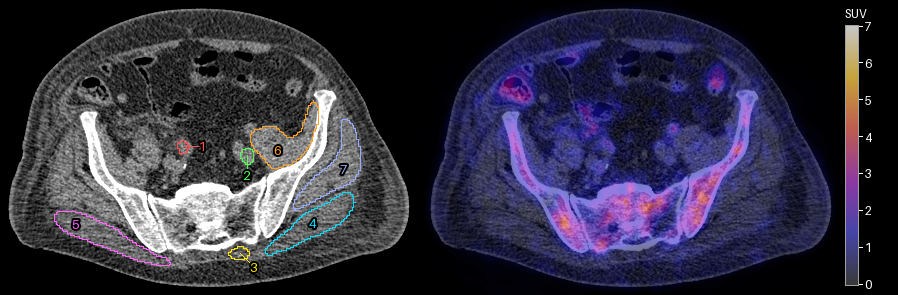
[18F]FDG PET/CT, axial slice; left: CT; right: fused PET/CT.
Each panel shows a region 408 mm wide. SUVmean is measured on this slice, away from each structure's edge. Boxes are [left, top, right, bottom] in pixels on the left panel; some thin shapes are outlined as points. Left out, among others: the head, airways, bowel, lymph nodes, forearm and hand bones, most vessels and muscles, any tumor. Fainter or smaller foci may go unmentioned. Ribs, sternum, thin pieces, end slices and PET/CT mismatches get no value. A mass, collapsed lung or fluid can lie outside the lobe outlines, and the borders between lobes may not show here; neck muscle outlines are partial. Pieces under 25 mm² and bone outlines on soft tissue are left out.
The slice passes through the pelvis.
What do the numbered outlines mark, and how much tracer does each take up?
1: right iliac artery
2: left iliac vein
3: left deep back muscles
4: left gluteus maximus, SUVmean 0.5
5: right gluteus maximus, SUVmean 0.5
6: left iliopsoas, SUVmean 0.9
7: left gluteus medius, SUVmean 0.5
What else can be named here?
Left iliac artery: [245, 123, 253, 134]
Right iliac vein: [164, 155, 178, 170]
Right deep back muscles: [179, 251, 207, 264]; SUVmean 0.6
Right gluteus medius: outline 63,146 69,149 70,170 76,181 94,196 115,206 124,221 111,221 87,208 51,204 47,191 48,169 57,149; SUVmean 0.5
Left gluteus minimus: outline 333,111 340,120 335,153 324,167 307,174 308,169 321,158 327,144 328,122; SUVmean 0.8
Right gluteus minimus: outline 76,132 81,134 84,142 87,167 106,196 91,190 74,168 71,140; SUVmean 0.7
Right iliopsoas: [99, 132, 159, 185]; SUVmean 0.9
Left ilium: outline 321,89 335,95 327,112 326,144 320,158 301,175 283,221 267,238 259,224 259,206 267,190 265,179 271,172 292,165 310,147 319,124 319,102 314,92; SUVmean 2.7
Right ilium: outline 85,111 95,112 95,130 104,164 110,173 123,185 146,194 147,208 161,231 164,250 151,250 140,241 117,200 91,173 87,134 80,119; SUVmean 2.3
Sacrum: [148, 182, 264, 253]; SUVmean 2.2